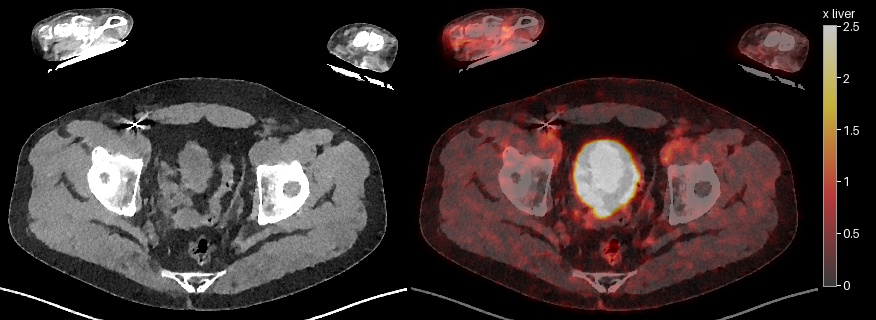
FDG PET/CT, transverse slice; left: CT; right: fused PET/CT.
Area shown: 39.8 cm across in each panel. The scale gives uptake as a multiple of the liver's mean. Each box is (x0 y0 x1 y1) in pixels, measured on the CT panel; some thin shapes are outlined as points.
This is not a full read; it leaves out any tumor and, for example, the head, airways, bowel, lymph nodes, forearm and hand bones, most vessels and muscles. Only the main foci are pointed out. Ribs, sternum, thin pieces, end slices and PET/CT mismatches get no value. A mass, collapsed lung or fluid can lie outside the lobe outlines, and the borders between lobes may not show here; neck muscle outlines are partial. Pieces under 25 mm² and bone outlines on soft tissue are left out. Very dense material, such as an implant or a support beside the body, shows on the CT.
Pelvis.
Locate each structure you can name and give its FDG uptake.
[{"structure": "urinary bladder", "location": "(178 141 212 192)", "uptake": "peak above 2.5 times the liver's mean, the top of the scale"}, {"structure": "left external iliac or femoral artery", "location": "(266 137 279 144)"}, {"structure": "right external iliac or femoral artery", "location": "(125 131 133 139)"}, {"structure": "left external iliac or femoral vein", "location": "(249 142 267 162)", "uptake": "mean uptake 1.1 times the liver's"}, {"structure": "right external iliac or femoral vein", "location": "(134 136 150 153)"}, {"structure": "left gluteus maximus", "location": "outline 356,220 358,229 352,241 332,255 286,270 247,289 222,290 217,287 217,282 230,274 242,260 269,243", "uptake": "mean uptake 0.2 times the liver's"}, {"structure": "right gluteus maximus", "location": "outline 35,197 68,219 91,223 135,245 165,280 164,287 143,284 40,238 32,227", "uptake": "mean uptake 0.3 times the liver's"}, {"structure": "left gluteus medius", "location": "(305 157 362 227)", "uptake": "mean uptake 0.3 times the liver's"}, {"structure": "right gluteus medius", "location": "(32 148 82 218)", "uptake": "mean uptake 0.3 times the liver's"}, {"structure": "left gluteus minimus", "location": "outline 322,157 328,157 330,176 327,188 304,218 291,222 313,187", "uptake": "mean uptake 0.3 times the liver's"}, {"structure": "right gluteus minimus", "location": "outline 72,151 78,156 88,188 102,208 86,201 66,176 66,162", "uptake": "mean uptake 0.3 times the liver's"}, {"structure": "left iliopsoas", "location": "(263 133 315 162)", "uptake": "mean uptake 0.4 times the liver's"}, {"structure": "right iliopsoas", "location": "(82 123 135 155)", "uptake": "mean uptake 0.3 times the liver's"}, {"structure": "left ilium and acetabulum", "location": "(256 162 309 224)", "uptake": "mean uptake 0.2 times the liver's"}, {"structure": "right ilium and acetabulum", "location": "(88 148 142 217)", "uptake": "mean uptake 0.2 times the liver's"}, {"structure": "sacrum", "location": "(164 271 223 292)", "uptake": "mean uptake 0.2 times the liver's"}]
On PET there is increased uptake at (164 140 227 216), in or next to the urinary bladder (peak above 2.5 times the liver's mean, the top of the scale). The bladder's uptake reaches beyond its CT outline.